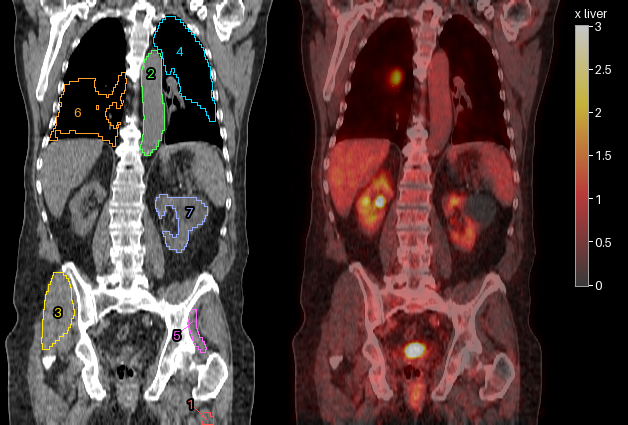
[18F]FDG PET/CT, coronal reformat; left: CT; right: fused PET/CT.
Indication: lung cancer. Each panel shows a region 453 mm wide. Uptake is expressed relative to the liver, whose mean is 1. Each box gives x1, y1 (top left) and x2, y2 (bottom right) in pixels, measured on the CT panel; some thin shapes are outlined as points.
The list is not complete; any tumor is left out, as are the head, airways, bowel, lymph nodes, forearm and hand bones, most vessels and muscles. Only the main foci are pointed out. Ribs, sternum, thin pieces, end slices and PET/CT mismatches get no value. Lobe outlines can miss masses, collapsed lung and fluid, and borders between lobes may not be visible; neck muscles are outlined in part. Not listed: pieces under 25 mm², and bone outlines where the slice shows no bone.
The plane lies in the back part of the trunk.
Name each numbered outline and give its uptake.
1: left gluteus maximus
2: aorta, mean uptake 0.7 times the liver's
3: right gluteus medius, mean uptake 0.4 times the liver's
4: left upper lobe, mean uptake 0.2 times the liver's
5: left gluteus minimus
6: right lower lobe, mean uptake 0.3 times the liver's
7: left kidney, mean uptake 0.5 times the liver's
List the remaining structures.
Right kidney: x1=69 y1=181 x2=105 y2=233; mean uptake 1.3 times the liver's
Liver: x1=42 y1=141 x2=103 y2=218; mean uptake on this slice 1.1 times the whole liver's mean
Left lower lobe: x1=165 y1=97 x2=221 y2=146; mean uptake 0.3 times the liver's
Right upper lobe: x1=64 y1=19 x2=125 y2=83; mean uptake 0.3 times the liver's
Spleen: x1=159 y1=141 x2=225 y2=205; mean uptake 0.8 times the liver's
Pulmonary artery: x1=170 y1=81 x2=176 y2=90
Left deep back muscles: x1=151 y1=0 x2=156 y2=2
Right deep back muscles: x1=120 y1=0 x2=133 y2=5
Right gluteus maximus: x1=29 y1=366 x2=64 y2=424 and x1=35 y1=325 x2=41 y2=340 and x1=32 y1=347 x2=38 y2=361; mean uptake 0.4 times the liver's
Left gluteus medius: x1=199 y1=291 x2=226 y2=349; mean uptake 0.3 times the liver's
Left psoas: x1=143 y1=209 x2=162 y2=277; mean uptake 0.3 times the liver's
Left iliacus: x1=166 y1=284 x2=192 y2=302; mean uptake 0.3 times the liver's
Right psoas: x1=92 y1=206 x2=107 y2=271; mean uptake 0.5 times the liver's
Left ilium, acetabulum and ischium: outline 203,272 211,275 217,284 218,293 214,293 213,290 202,293 188,312 188,336 194,344 194,352 188,352 187,355 180,356 180,368 177,368 173,374 169,375 157,399 145,399 145,391 147,387 151,386 156,377 159,359 167,340 168,328 164,315 166,303 168,306 179,306 180,303 187,300; mean uptake 0.5 times the liver's
Right ilium and ischium: outline 64,262 72,262 79,277 90,287 89,296 93,309 93,321 92,324 87,325 85,333 96,356 97,380 104,391 102,399 92,399 90,394 87,393 82,374 83,362 75,352 75,347 80,340 78,300 72,281 62,271; mean uptake 0.7 times the liver's
Sacrum: x1=91 y1=284 x2=159 y2=321; mean uptake 0.7 times the liver's
Left clavicle: x1=190 y1=0 x2=202 y2=11
Right clavicle: x1=83 y1=0 x2=95 y2=8
Left femur: x1=176 y1=350 x2=227 y2=402; mean uptake 0.3 times the liver's
Right femur: x1=43 y1=356 x2=53 y2=368
Left humerus: x1=216 y1=0 x2=243 y2=27; mean uptake 0.2 times the liver's
Right humerus: x1=41 y1=0 x2=66 y2=21; mean uptake 0.3 times the liver's
Left scapula: x1=213 y1=12 x2=231 y2=40 and x1=197 y1=6 x2=206 y2=18; mean uptake 0.5 times the liver's
Right scapula: outline 80,0 88,6 87,18 79,18 78,15 75,15 64,31 57,55 47,75 47,86 42,94 42,99 37,99 37,84 39,83 42,66 50,43 51,19 59,19 67,8 67,3 79,3; mean uptake 0.5 times the liver's
Vertebrae (parts of 15 levels): x1=132 y1=0 x2=154 y2=11 and x1=117 y1=9 x2=154 y2=27 and x1=129 y1=28 x2=148 y2=46 and x1=129 y1=44 x2=146 y2=58 and x1=127 y1=56 x2=142 y2=74 and x1=129 y1=75 x2=138 y2=80 and x1=124 y1=122 x2=137 y2=133 and x1=121 y1=134 x2=139 y2=149 and x1=119 y1=150 x2=142 y2=168 and x1=113 y1=169 x2=143 y2=186 and x1=110 y1=191 x2=142 y2=205 and x1=110 y1=209 x2=142 y2=227 and x1=110 y1=231 x2=141 y2=252 and x1=110 y1=250 x2=142 y2=271 and x1=97 y1=275 x2=147 y2=290; mean uptake 0.7 times the liver's
Right ribs: x1=92 y1=9 x2=115 y2=21 and x1=73 y1=41 x2=78 y2=46 and x1=62 y1=62 x2=67 y2=71 and x1=58 y1=81 x2=63 y2=93 and x1=53 y1=103 x2=58 y2=111 and x1=49 y1=119 x2=55 y2=127 and x1=42 y1=137 x2=47 y2=146 and x1=37 y1=159 x2=41 y2=168 and x1=37 y1=181 x2=40 y2=193 and x1=42 y1=209 x2=46 y2=221
Left ribs: x1=156 y1=12 x2=164 y2=18 and x1=188 y1=25 x2=198 y2=33 and x1=205 y1=50 x2=210 y2=58 and x1=211 y1=69 x2=215 y2=80 and x1=213 y1=91 x2=217 y2=99 and x1=217 y1=109 x2=221 y2=121 and x1=221 y1=128 x2=226 y2=140 and x1=224 y1=147 x2=228 y2=161 and x1=227 y1=172 x2=232 y2=180 and x1=227 y1=200 x2=230 y2=208 and x1=222 y1=228 x2=225 y2=230
Increased uptake in or close to the right kidney lies at x1=76 y1=197 x2=82 y2=205, x1=84 y1=216 x2=86 y2=218 and x1=88 y1=197 x2=97 y2=205; brightest of these: peak above 3 times the liver's mean, the top of the scale.
A focus of increased uptake lies in the right lung field, in or next to the right upper lobe, at x1=103 y1=69 x2=114 y2=83; peak uptake 2.5 times the liver's mean.
There is increased uptake at x1=118 y1=344 x2=137 y2=355 (peak above 3 times the liver's mean, the top of the scale).